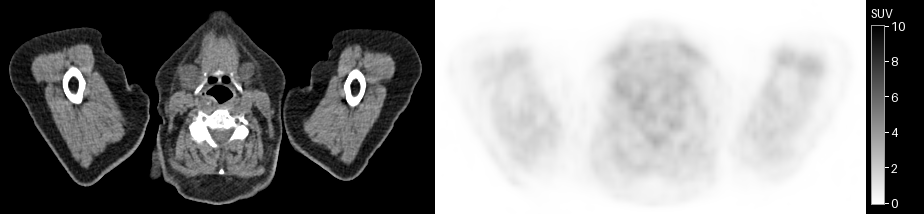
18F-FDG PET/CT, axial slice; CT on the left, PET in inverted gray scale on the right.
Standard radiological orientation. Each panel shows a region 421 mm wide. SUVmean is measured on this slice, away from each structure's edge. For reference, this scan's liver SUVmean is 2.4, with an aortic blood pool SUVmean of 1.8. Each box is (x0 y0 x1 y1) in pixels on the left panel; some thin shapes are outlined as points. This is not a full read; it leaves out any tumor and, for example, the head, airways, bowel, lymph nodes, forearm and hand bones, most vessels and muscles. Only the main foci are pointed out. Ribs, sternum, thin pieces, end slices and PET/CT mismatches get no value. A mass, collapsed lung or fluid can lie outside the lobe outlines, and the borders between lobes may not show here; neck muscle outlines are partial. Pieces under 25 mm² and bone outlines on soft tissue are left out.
Middle of the neck.
Left humerus (344 69 365 105): SUVmean 1.0. Right humerus, (63 67 84 102), SUVmean 1.0. Cervical vertebrae (parts of two levels) (190 110 235 140) and (236 114 246 123) and (236 126 244 133) and (232 127 247 137) and (208 140 215 146): SUVmean 2.2.